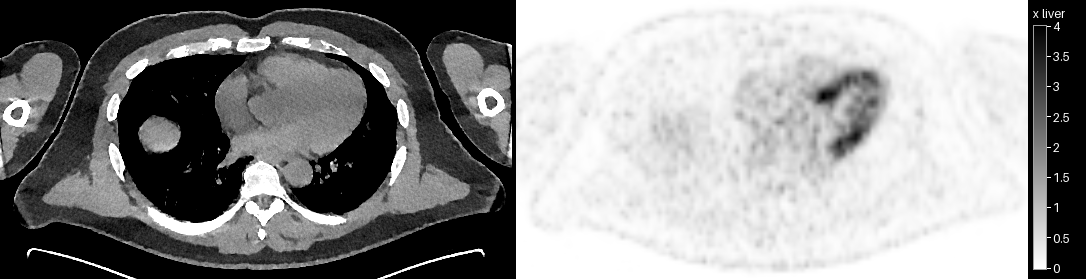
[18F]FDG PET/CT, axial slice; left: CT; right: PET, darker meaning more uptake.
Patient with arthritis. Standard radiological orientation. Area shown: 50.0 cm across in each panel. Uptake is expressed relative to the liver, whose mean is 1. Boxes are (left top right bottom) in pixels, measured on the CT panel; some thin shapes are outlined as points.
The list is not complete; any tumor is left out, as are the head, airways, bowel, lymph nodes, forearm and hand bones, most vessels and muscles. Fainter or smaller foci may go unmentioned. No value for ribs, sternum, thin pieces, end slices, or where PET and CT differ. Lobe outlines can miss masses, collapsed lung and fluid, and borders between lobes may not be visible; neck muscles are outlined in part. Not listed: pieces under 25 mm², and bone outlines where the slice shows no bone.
Level of the lung bases and upper abdomen.
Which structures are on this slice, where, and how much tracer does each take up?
On this slice:
Liver: (136 115 182 157)
Left lower lobe: (293 149 392 214); mean uptake 0.3 times the liver's
Right lower lobe: (118 126 251 222); mean uptake 0.4 times the liver's
Right middle lobe: (116 54 241 134); mean uptake 0.2 times the liver's
Left upper lobe: (341 57 397 157); mean uptake 0.3 times the liver's
Myocardium: outline 332,68 342,68 359,76 365,88 364,112 342,143 331,151 315,152 308,142 327,141 351,117 355,104 354,87 347,78 334,77 297,103 286,100 286,95 301,82; mean uptake 2.4 times the liver's
Left atrium: (235 122 307 155); mean uptake 0.9 times the liver's
Right atrium: (214 75 248 129); mean uptake 0.8 times the liver's
Left ventricle: (278 78 354 141); mean uptake 1.5 times the liver's
Right ventricle: (257 55 331 94); mean uptake 0.8 times the liver's
Aorta: (284 160 312 186) and (252 95 274 119); mean uptake 0.8 times the liver's
Left deep back muscles: (269 213 314 243); mean uptake 0.3 times the liver's
Right deep back muscles: (218 215 257 246); mean uptake 0.4 times the liver's
Left humerus: (479 87 506 116); mean uptake 0.2 times the liver's
Right humerus: (3 100 29 126); mean uptake 0.2 times the liver's
Sternum: (236 37 269 51)
Vertebrae (parts of three levels): (242 161 281 194) and (270 200 281 208) and (245 201 258 208) and (247 206 281 226) and (259 230 264 239); mean uptake 0.5 times the liver's
Right ribs: (167 48 181 57) and (126 59 146 78) and (107 95 119 120) and (109 144 123 180) and outline 243,190 246,198 232,216 219,226 197,234 174,231 149,211 154,210 172,221 200,224 228,211 240,199
Left ribs: (320 41 345 55) and (369 64 388 86) and (397 101 407 127) and (389 147 405 184) and outline 280,192 285,192 293,202 313,213 342,220 337,223 311,220 284,200